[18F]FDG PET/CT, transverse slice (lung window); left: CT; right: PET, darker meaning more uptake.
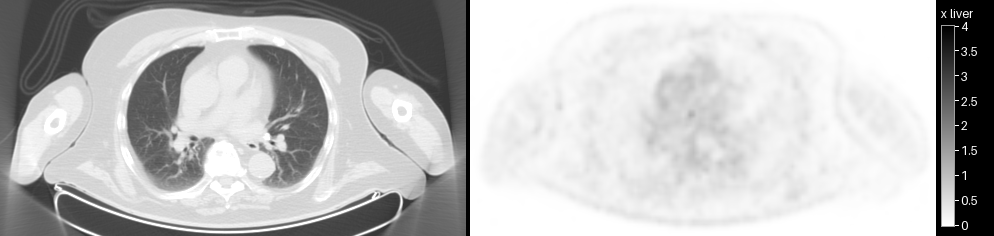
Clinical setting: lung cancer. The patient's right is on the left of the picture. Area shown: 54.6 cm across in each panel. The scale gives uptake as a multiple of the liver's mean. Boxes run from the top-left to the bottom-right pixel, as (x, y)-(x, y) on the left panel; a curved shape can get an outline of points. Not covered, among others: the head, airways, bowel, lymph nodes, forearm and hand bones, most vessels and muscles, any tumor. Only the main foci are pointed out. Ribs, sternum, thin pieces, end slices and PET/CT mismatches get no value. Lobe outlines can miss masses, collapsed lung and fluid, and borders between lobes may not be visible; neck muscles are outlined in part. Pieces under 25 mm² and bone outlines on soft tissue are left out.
The slice passes through the chest.
| Structure | Location | Uptake |
|---|---|---|
| left lower lobe | (259, 136)-(323, 187) | mean uptake 0.2 times the liver's |
| right lower lobe | (138, 137)-(213, 190) | mean uptake 0.3 times the liver's |
| right middle lobe | (127, 95)-(178, 157) | mean uptake 0.3 times the liver's |
| left upper lobe | (247, 44)-(328, 139) | mean uptake 0.2 times the liver's |
| right upper lobe | (128, 47)-(203, 101) | mean uptake 0.2 times the liver's |
| left atrium | (219, 104)-(247, 130) | - |
| aorta | (185, 76)-(218, 107) and (249, 153)-(275, 177) | mean uptake 0.7 times the liver's |
| main pulmonary artery | (218, 58)-(244, 100) | mean uptake 0.8 times the liver's |
| left deep back muscles | (231, 192)-(264, 206) | mean uptake 0.2 times the liver's |
| right deep back muscles | (191, 192)-(222, 207) | mean uptake 0.3 times the liver's |
| left humerus | (392, 99)-(410, 121) | mean uptake 0.3 times the liver's |
| right humerus | (45, 109)-(65, 133) | mean uptake 0.2 times the liver's |
| sternum | (213, 28)-(243, 40) | - |
| vertebrae (parts of two levels) | (210, 143)-(241, 176) and (212, 182)-(219, 185) and (232, 183)-(241, 186) and (210, 185)-(243, 199) | mean uptake 0.8 times the liver's |
| right ribs | (138, 53)-(157, 72) and (122, 84)-(130, 99) and (118, 114)-(123, 129) and (122, 147)-(133, 171) and (204, 178)-(210, 184) and (168, 186)-(202, 198) | - |
| left ribs | (319, 76)-(330, 97) and (330, 111)-(336, 123) and (324, 135)-(332, 153) and (295, 167)-(320, 192) | - |